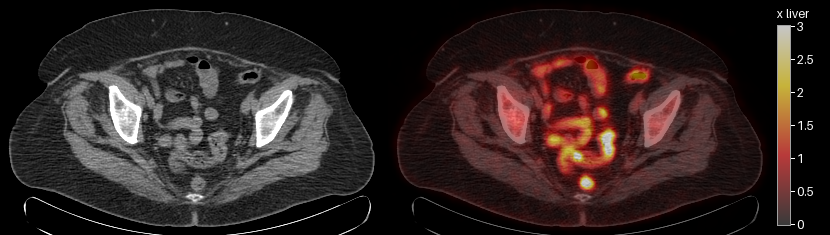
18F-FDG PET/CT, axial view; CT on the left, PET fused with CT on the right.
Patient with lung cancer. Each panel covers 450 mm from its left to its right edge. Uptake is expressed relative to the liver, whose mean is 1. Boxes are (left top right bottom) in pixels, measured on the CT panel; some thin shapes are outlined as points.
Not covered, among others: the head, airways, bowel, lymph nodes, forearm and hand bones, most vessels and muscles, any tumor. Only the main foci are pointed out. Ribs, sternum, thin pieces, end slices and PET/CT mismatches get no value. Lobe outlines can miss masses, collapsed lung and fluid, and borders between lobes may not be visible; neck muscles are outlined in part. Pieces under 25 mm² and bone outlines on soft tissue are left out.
The slice passes through the pelvis.
Left external iliac artery: (248 92 254 99). The right external iliac artery is at (142 87 148 96). The left external iliac vein is at (241 98 250 113). The right external iliac vein is at (146 95 153 108). Left gluteus maximus, outline 320,147 322,149 319,161 313,169 278,178 235,200 223,201 219,198 229,184 261,165, mean uptake 0.2 times the liver's. The right gluteus maximus is at outline 72,137 137,168 161,186 170,195 170,199 158,201 138,196 89,168 73,153 70,146, mean uptake 0.3 times the liver's. Left gluteus medius (275 98 326 152): mean uptake 0.3 times the liver's. Right gluteus medius (65 98 98 140): mean uptake 0.3 times the liver's. Left gluteus minimus at outline 303,94 310,97 298,121 279,142 274,143. Right gluteus minimus, outline 90,88 98,93 103,110 117,133 116,137 108,134 94,117 87,97, mean uptake 0.3 times the liver's. Left iliopsoas outline 291,77 297,80 295,87 284,90 265,108 252,110 250,105 254,99 275,83: mean uptake 0.2 times the liver's. Right iliopsoas, (99 74 143 105), mean uptake 0.5 times the liver's. Left ilium (256 91 292 146): mean uptake 0.7 times the liver's. The right ilium is at (109 86 140 143), mean uptake 0.9 times the liver's. Coccyx or lowest sacrum at (187 194 202 201).
There is increased uptake outside the named organs at (213 130 225 156), (177 148 193 160), (193 177 204 187) and (163 137 171 141) (brightest of these: peak above 3 times the liver's mean, the top of the scale).